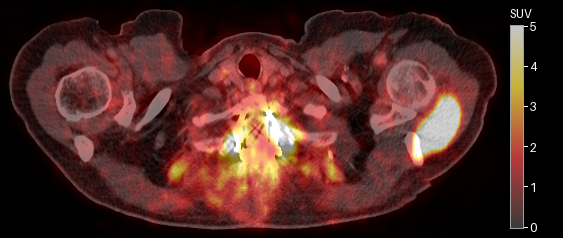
[18F]FDG PET/CT, axial slice; fused image.
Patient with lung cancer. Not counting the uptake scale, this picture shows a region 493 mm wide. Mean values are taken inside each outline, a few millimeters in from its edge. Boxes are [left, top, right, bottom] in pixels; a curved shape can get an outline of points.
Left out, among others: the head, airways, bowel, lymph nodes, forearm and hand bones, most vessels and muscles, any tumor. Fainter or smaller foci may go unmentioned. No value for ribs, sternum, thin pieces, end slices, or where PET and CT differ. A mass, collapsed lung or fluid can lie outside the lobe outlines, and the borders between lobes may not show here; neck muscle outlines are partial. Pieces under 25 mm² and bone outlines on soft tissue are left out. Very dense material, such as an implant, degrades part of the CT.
The slice passes through the thoracic inlet.
[{"structure": "left thyroid lobe", "location": "[261, 57, 275, 83]"}, {"structure": "right thyroid lobe", "location": "[220, 60, 242, 87]", "uptake": "SUVmean 1.4"}, {"structure": "left deep back muscles", "location": "[279, 157, 293, 173]"}, {"structure": "right deep back muscles", "location": "[219, 156, 241, 180]"}, {"structure": "left clavicle", "location": "[317, 77, 341, 103]", "uptake": "SUVmean 0.7"}, {"structure": "right clavicle", "location": "outline 164,90 168,90 169,94 161,109 151,120 135,130 133,125 142,118 155,97", "uptake": "SUVmean 0.3"}, {"structure": "left humerus", "location": "[386, 59, 436, 111]", "uptake": "SUVmean 0.8"}, {"structure": "right humerus", "location": "[55, 66, 111, 121]", "uptake": "SUVmean 0.7"}, {"structure": "left scapula", "location": "[370, 103, 416, 132] and [405, 132, 422, 163]", "uptake": "SUVmean 0.9"}, {"structure": "right scapula", "location": "[106, 92, 134, 128] and [73, 135, 93, 160]", "uptake": "SUVmean 0.9"}, {"structure": "vertebrae (parts of three levels)", "location": "[242, 94, 264, 106] and [237, 102, 278, 136] and [233, 127, 246, 133] and [270, 128, 292, 143] and [234, 130, 246, 140] and [219, 141, 232, 153]"}, {"structure": "right ribs", "location": "[193, 112, 226, 126] and [196, 140, 220, 150]"}, {"structure": "left ribs", "location": "[303, 105, 324, 117] and [287, 129, 335, 146]"}]
An area of increased uptake lies at the level of the lower neck, 18 cm left of the midline, next to the left scapula, covering [414, 96, 459, 157]; peak above SUV 5, the top of the scale. Focal uptake in the lower neck, left of the midline, next to the spine and the left deep back muscles, at [263, 107, 298, 161]: peak above SUV 5, the top of the scale. A focus of increased uptake lies in the lower neck, right of the midline, next to the right deep back muscles and the spine, at [225, 124, 249, 173]; peak above SUV 5, the top of the scale. A focus of increased uptake lies in the lower neck, near the midline, at [268, 164, 274, 176]; peak SUV 3.8 in this picture.